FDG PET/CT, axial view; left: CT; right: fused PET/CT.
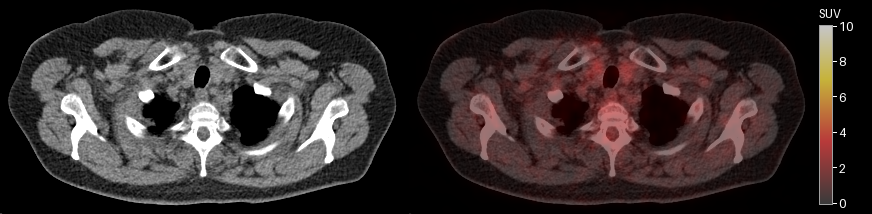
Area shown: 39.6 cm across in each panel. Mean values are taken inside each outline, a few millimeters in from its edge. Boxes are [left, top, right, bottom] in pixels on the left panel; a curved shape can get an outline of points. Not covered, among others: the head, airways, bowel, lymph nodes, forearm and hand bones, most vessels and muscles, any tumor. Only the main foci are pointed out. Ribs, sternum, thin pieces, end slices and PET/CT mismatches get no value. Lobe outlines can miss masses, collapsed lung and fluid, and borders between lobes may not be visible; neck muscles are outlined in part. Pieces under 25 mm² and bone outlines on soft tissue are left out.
Level of the thoracic inlet.
[{"structure": "left upper lobe", "location": "[232, 88, 277, 142]", "uptake": "SUVmean about 0.4"}, {"structure": "right upper lobe", "location": "[144, 97, 175, 128]"}, {"structure": "left thyroid lobe", "location": "[207, 60, 223, 82]", "uptake": "SUVmean about 2.4"}, {"structure": "right thyroid lobe", "location": "[183, 59, 200, 87]"}, {"structure": "left deep back muscles", "location": "[208, 146, 235, 171]", "uptake": "SUVmean about 0.9"}, {"structure": "right deep back muscles", "location": "[167, 143, 198, 170]", "uptake": "SUVmean about 0.8"}, {"structure": "left clavicle", "location": "[221, 48, 256, 72]", "uptake": "SUVmean about 0.8"}, {"structure": "right clavicle", "location": "[150, 47, 183, 69]", "uptake": "SUVmean about 0.9"}, {"structure": "left scapula", "location": "outline 339,99 345,102 347,112 332,123 332,159 325,162 326,151 320,141 299,149 312,136 327,106", "uptake": "SUVmean about 1.2"}, {"structure": "right scapula", "location": "outline 71,94 81,100 101,138 85,134 78,142 78,159 72,156 71,141 76,121 61,108 63,98", "uptake": "SUVmean about 1.3"}, {"structure": "vertebrae (parts of two levels)", "location": "[188, 103, 218, 119] and outline 195,121 212,121 223,138 206,152 204,174 201,174 202,160 198,149 191,142 178,139 179,135 190,131", "uptake": "SUVmean about 2.2"}, {"structure": "right ribs", "location": "[139, 91, 154, 100] and [127, 118, 144, 136] and [175, 122, 187, 128]"}, {"structure": "left ribs", "location": "[255, 85, 269, 94] and [279, 98, 292, 120] and [217, 116, 229, 131] and [247, 143, 275, 154]"}]